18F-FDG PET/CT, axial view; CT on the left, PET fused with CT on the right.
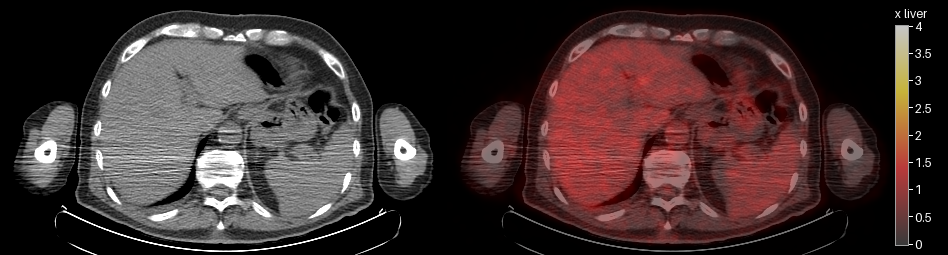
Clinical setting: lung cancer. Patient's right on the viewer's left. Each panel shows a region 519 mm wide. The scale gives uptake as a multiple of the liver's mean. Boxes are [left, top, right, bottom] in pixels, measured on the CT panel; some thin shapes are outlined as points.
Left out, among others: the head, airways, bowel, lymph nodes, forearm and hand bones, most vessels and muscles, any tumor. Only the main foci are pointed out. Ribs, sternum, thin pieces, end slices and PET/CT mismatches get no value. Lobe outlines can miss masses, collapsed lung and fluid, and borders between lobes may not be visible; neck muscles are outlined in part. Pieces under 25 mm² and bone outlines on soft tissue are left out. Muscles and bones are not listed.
Abdomen.
Liver, [100, 40, 266, 203], mean uptake on this slice 1.0 times the whole liver's mean. Right lower lobe at [183, 172, 194, 195]. Spleen, [264, 126, 352, 216], mean uptake 0.8 times the liver's. Stomach [250, 94, 316, 148] and [243, 54, 283, 88]: mean uptake 0.7 times the liver's. Aorta [218, 122, 242, 144]: mean uptake 0.9 times the liver's. Inferior vena cava: [195, 121, 211, 132]. Portal and splenic vein: [185, 90, 193, 102].